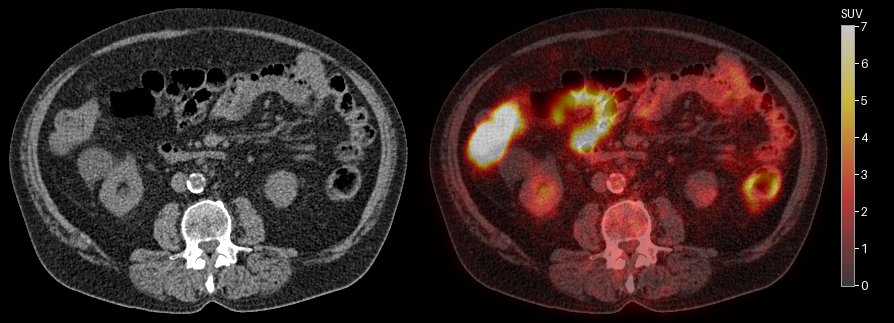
FDG PET/CT, transverse slice; left: CT; right: fused PET/CT.
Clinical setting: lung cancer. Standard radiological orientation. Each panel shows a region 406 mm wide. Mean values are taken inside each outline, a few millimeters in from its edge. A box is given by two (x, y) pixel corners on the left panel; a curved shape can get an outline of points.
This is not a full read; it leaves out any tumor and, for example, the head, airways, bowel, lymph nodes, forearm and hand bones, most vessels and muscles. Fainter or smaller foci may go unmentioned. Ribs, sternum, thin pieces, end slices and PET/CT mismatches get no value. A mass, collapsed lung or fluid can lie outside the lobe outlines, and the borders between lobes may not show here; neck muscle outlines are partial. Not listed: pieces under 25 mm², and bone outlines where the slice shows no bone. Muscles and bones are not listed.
Abdomen.
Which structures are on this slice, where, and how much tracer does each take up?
On this slice:
Left kidney: (265, 170)-(297, 206)
Right kidney: (99, 161)-(143, 214); SUVmean 2.1
Aorta: (187, 174)-(204, 191); SUVmean 2.7
Inferior vena cava: (171, 172)-(186, 191); SUVmean 1.6
There is increased uptake outside the named organs at (48, 103)-(103, 167), (133, 88)-(196, 152), (324, 176)-(339, 194) and (350, 177)-(357, 194) (brightest of these: peak above SUV 7, the top of the scale).